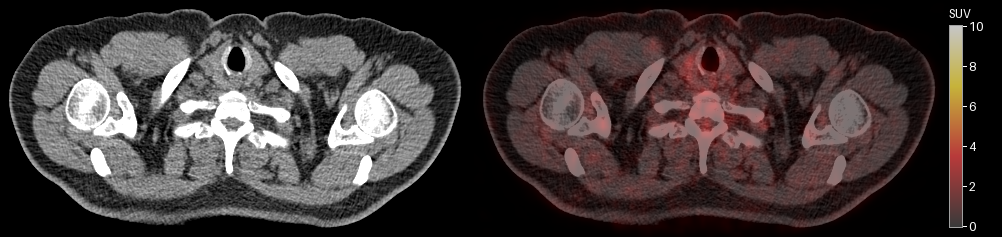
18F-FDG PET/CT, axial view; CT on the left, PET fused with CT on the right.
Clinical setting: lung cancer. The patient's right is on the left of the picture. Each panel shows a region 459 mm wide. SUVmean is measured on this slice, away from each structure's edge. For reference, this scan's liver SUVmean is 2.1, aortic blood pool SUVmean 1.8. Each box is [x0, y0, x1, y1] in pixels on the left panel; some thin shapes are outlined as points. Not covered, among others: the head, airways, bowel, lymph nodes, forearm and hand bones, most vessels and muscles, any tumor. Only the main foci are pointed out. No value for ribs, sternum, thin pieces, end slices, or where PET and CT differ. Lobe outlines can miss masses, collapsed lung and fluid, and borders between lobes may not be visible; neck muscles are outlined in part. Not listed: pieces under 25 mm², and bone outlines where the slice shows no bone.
Level of the thoracic inlet.
Anatomy and uptake:
- Left thyroid lobe: [248, 68, 257, 82]
- Right thyroid lobe: [213, 62, 224, 84]
- Left deep back muscles: [235, 141, 265, 174]; SUVmean 0.9
- Right deep back muscles: [192, 136, 224, 170]; SUVmean 0.9
- Left clavicle: [275, 62, 298, 92]; SUVmean 1.0
- Right clavicle: outline 188,58 189,63 183,75 167,98 160,102 161,90 169,72; SUVmean 0.8
- Left humerus: [354, 89, 397, 138]; SUVmean 0.3
- Right humerus: [65, 79, 109, 131]; SUVmean 0.4
- Left scapula: [328, 106, 374, 147] and [354, 152, 372, 184]; SUVmean 0.8
- Right scapula: [90, 93, 136, 137] and [90, 148, 109, 175]; SUVmean 1.0
- Vertebrae (parts of three levels): [218, 91, 245, 100] and outline 235,102 247,107 250,113 247,121 228,115 213,123 228,131 236,131 245,124 253,127 234,144 231,172 228,172 225,141 214,129 212,119 217,118 218,105 and [195, 124, 214, 138] and [249, 133, 264, 147]; SUVmean 1.4
- Right ribs: [181, 101, 214, 112] and [175, 123, 201, 135]
- Left ribs: [249, 102, 288, 121] and [262, 131, 285, 145]